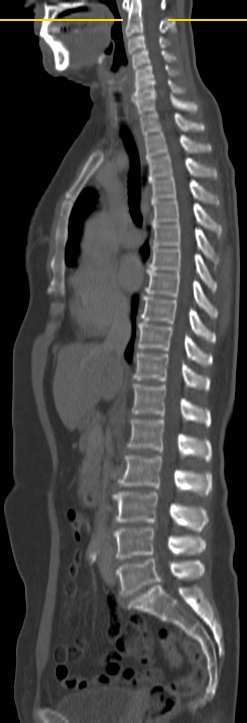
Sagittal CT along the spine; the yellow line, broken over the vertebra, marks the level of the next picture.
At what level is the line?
Level: C2.
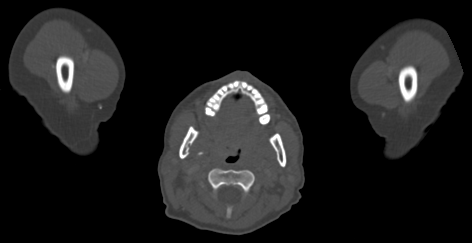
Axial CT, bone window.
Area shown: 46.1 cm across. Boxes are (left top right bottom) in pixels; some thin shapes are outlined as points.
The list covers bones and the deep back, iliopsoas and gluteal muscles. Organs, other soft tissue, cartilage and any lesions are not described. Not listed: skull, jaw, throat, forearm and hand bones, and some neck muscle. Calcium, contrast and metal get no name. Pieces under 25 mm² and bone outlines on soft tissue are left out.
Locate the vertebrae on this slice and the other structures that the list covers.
C2 vertebra: (208 168 254 190) and (227 207 231 215). Left humerus at (399 64 417 101). Right humerus at (55 52 73 92).